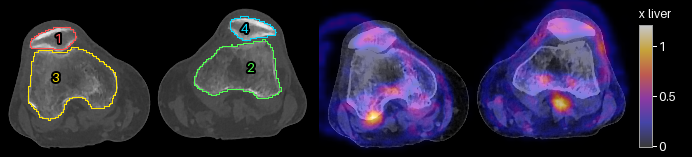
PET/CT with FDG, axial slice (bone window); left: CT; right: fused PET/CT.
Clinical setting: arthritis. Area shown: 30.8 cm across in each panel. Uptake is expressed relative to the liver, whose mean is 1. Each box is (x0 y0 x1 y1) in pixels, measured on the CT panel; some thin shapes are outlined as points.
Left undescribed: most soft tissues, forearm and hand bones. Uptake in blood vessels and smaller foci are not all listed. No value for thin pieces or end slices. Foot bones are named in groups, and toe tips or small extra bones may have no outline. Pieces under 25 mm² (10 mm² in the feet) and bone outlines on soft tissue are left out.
Knee region.
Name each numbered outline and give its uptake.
1: right patella, mean uptake 0.4 times the liver's
2: left femur, mean uptake 0.2 times the liver's
3: right femur, mean uptake 0.2 times the liver's outside the focus
4: left patella, mean uptake 0.4 times the liver's
There is a focus of increased uptake at the edge of the right femur (peak uptake 1.1 times the liver's mean), at (49 112 60 122). A blood vessel, other physiologic uptake, inflammation or a lesion can look like this.